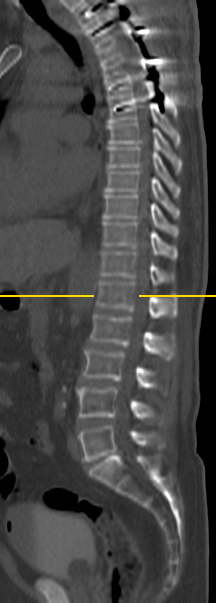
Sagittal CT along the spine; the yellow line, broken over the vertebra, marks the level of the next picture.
Level: L1.
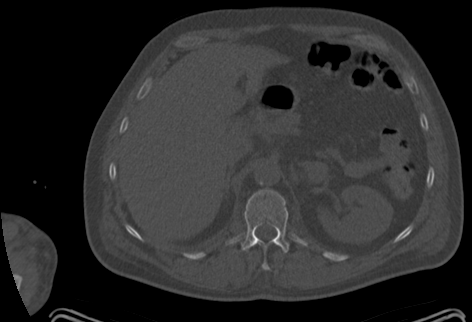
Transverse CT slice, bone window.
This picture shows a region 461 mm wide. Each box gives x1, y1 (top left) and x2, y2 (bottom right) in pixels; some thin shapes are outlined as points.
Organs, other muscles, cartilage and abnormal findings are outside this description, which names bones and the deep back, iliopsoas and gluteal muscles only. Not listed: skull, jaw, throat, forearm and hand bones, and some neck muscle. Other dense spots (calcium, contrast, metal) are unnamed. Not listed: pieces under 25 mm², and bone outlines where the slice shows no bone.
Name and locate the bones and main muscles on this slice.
The L1 vertebra is at x1=241 y1=189 x2=289 y2=251 and x1=262 y1=260 x2=269 y2=269. The left paraspinal muscles are at x1=272 y1=247 x2=348 y2=285. The right paraspinal muscles are at x1=178 y1=249 x2=259 y2=285. Right psoas muscle at x1=232 y1=212 x2=240 y2=231. Right ribs at x1=137 y1=78 x2=151 y2=98 and x1=120 y1=116 x2=128 y2=131 and x1=109 y1=162 x2=114 y2=178 and x1=124 y1=224 x2=142 y2=240 and x1=183 y1=253 x2=203 y2=258. Left ribs at x1=408 y1=78 x2=417 y2=92 and x1=420 y1=113 x2=427 y2=129 and x1=428 y1=167 x2=433 y2=186 and x1=394 y1=224 x2=413 y2=241 and x1=324 y1=252 x2=348 y2=260.